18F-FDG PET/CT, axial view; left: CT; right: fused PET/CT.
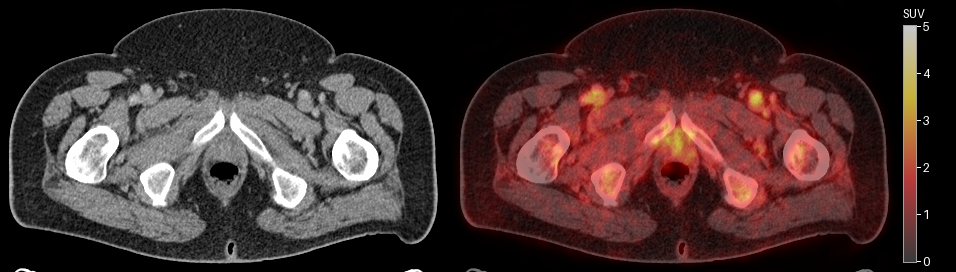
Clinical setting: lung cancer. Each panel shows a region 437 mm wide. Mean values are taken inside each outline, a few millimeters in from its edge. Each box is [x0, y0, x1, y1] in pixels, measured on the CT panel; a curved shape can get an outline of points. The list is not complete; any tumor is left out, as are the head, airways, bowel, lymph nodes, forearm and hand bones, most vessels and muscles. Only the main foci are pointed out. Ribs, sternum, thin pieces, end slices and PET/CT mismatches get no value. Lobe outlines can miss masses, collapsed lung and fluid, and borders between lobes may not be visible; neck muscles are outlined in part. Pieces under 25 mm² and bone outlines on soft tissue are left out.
The slice passes through the pelvis.
[{"structure": "left gluteus maximus", "location": "[261, 187, 397, 237]", "uptake": "mean SUV 0.7"}, {"structure": "right gluteus maximus", "location": "[52, 182, 202, 240]", "uptake": "mean SUV 0.7"}, {"structure": "left iliopsoas muscle", "location": "[326, 115, 345, 135]", "uptake": "mean SUV 1.0"}, {"structure": "right iliopsoas muscle", "location": "[103, 98, 128, 126]", "uptake": "mean SUV 1.0"}, {"structure": "left ischium and pubis", "location": "outline 234,110 262,142 274,164 305,182 303,197 293,207 283,206 275,200 277,190 272,168 263,163 230,127 230,115", "uptake": "mean SUV 2.1"}, {"structure": "right ischium", "location": "[140, 162, 174, 204]", "uptake": "mean SUV 2.1"}, {"structure": "right pubis", "location": "[192, 110, 223, 147]", "uptake": "mean SUV 2.3"}, {"structure": "left femur", "location": "[332, 129, 378, 181]", "uptake": "mean SUV 1.5"}, {"structure": "right femur", "location": "[65, 125, 118, 183]", "uptake": "mean SUV 1.2"}]